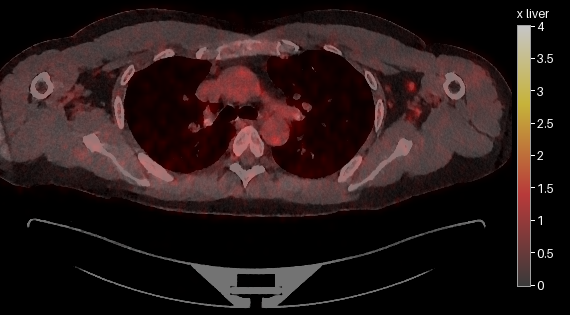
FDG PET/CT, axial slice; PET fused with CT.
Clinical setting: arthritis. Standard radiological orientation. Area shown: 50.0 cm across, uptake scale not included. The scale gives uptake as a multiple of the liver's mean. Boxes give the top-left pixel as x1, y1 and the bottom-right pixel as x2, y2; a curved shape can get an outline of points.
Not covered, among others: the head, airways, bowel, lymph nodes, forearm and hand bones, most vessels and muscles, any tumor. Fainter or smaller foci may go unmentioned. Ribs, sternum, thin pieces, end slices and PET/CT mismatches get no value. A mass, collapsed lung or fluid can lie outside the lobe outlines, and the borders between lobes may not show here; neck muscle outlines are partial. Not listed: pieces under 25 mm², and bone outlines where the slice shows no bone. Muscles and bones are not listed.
The slice passes through the chest.
On this slice:
- Left lower lobe: x1=273 y1=131 x2=354 y2=179; mean uptake 0.3 times the liver's
- Right lower lobe: outline 232,126 234,133 229,138 225,151 217,160 200,170 179,173 196,164 211,160 218,153 222,141
- Left upper lobe: x1=267 y1=49 x2=375 y2=154; mean uptake 0.2 times the liver's
- Right upper lobe: x1=124 y1=55 x2=231 y2=171; mean uptake 0.3 times the liver's
- Aorta: x1=219 y1=66 x2=258 y2=100 and x1=262 y1=118 x2=287 y2=147; mean uptake 0.9 times the liver's
- Pulmonary artery: x1=275 y1=106 x2=291 y2=117